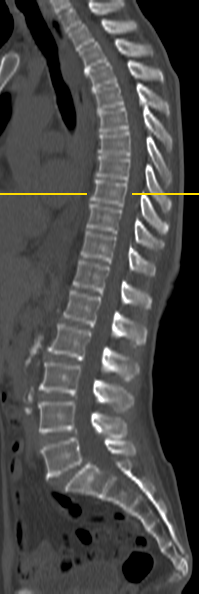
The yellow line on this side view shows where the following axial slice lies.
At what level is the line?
Level: T9.
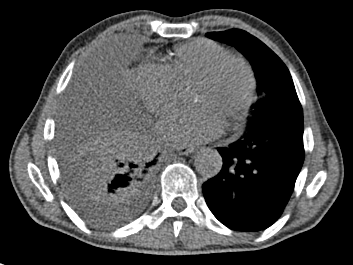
Axial CT, soft-tissue window.
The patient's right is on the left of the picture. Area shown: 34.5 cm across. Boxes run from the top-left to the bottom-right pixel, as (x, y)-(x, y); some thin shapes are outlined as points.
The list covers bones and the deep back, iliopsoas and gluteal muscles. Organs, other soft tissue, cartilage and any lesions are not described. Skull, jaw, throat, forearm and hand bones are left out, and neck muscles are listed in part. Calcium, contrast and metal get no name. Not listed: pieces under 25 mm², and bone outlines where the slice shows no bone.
The part of T8 is at (174, 221)-(181, 235). T9 vertebra: (148, 164)-(204, 227). Left 5th rib at (291, 73)-(304, 104). The left 6th rib is at (303, 130)-(312, 150). Left 7th rib at (294, 170)-(305, 195). Left 8th rib at (256, 216)-(287, 241). Left 9th rib: outline (199, 198) (202, 199) (210, 213) (230, 231) (230, 234) (221, 233) (209, 226) (204, 212) (197, 204). Right 5th rib at (57, 64)-(71, 93). The right 6th rib is at (45, 120)-(53, 139). Right 7th rib: (49, 159)-(58, 183). Right 8th rib at (62, 202)-(90, 233). Right 9th rib: outline (147, 213) (149, 214) (141, 229) (124, 236) (111, 235) and (154, 198)-(159, 204). The sternum is at (159, 23)-(191, 37). Left scapula at (307, 172)-(325, 196). Right scapula at outline (30, 163) (39, 170) (52, 196) (50, 200) (44, 196) (29, 176) (28, 165). The left deep back muscles are at (180, 222)-(222, 246). The right deep back muscles are at (139, 222)-(171, 243).